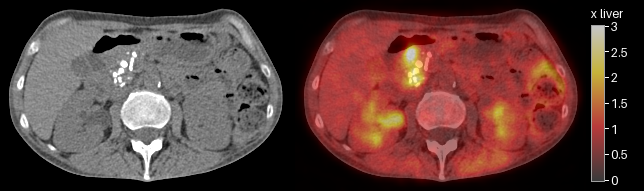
FDG PET/CT, axial view; CT on the left, PET fused with CT on the right.
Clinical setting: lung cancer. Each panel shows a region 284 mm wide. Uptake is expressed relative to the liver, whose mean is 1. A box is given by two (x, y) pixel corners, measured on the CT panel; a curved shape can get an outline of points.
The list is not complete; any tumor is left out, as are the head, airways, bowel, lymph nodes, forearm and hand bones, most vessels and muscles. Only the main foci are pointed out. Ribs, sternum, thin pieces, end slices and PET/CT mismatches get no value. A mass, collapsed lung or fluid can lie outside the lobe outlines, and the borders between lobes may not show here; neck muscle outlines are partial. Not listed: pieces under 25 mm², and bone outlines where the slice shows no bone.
Abdomen.
| Structure | Location | Uptake |
|---|---|---|
| gallbladder | (71, 56)-(90, 78) | mean uptake 1.1 times the liver's |
| left kidney | (188, 107)-(230, 146) | mean uptake 1.4 times the liver's |
| right kidney | (54, 97)-(102, 149) | mean uptake 1.5 times the liver's |
| liver | (25, 27)-(102, 138) | mean uptake on this slice 0.9 times the whole liver's mean |
| stomach | (142, 30)-(226, 61) | mean uptake 0.7 times the liver's |
| aorta | (143, 73)-(159, 89) | mean uptake 0.7 times the liver's |
| inferior vena cava | (113, 93)-(119, 98) | - |
| left deep back muscles | (153, 147)-(213, 178) | mean uptake 1.2 times the liver's |
| right deep back muscles | (77, 151)-(141, 176) | mean uptake 1.0 times the liver's |
| left psoas | (173, 107)-(179, 130) | - |
| right psoas | (111, 110)-(121, 135) | - |
| vertebra | (120, 91)-(170, 129) and outline (154, 140) (158, 140) (161, 147) (150, 154) (147, 168) (149, 178) (145, 178) (145, 159) (138, 150) (134, 150) (133, 142) (149, 145) | mean uptake 0.8 times the liver's |
| right ribs | (30, 44)-(36, 52) and (17, 76)-(24, 87) and (20, 114)-(27, 126) | - |
| left ribs | (262, 65)-(269, 75) and (267, 105)-(272, 116) | - |
On PET there is increased uptake at (200, 108)-(206, 116), in or next to the left kidney (peak uptake 2.3 times the liver's mean). On PET there is increased uptake at (78, 135)-(83, 142) and (84, 114)-(106, 126), in or next to the right kidney (highest among them: peak uptake 2.6 times the liver's mean).
Further areas of uptake in the abdomen or pelvis: (109, 47)-(126, 84); peak over 3 x liver, where the scale ends.